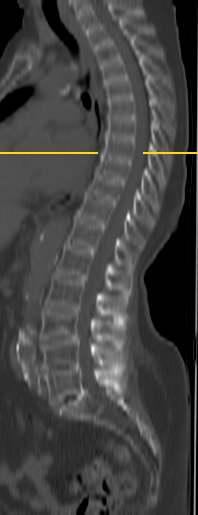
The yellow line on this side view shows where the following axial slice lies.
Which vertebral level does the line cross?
The line runs through the body of T8.
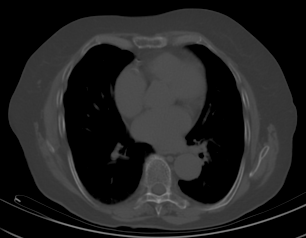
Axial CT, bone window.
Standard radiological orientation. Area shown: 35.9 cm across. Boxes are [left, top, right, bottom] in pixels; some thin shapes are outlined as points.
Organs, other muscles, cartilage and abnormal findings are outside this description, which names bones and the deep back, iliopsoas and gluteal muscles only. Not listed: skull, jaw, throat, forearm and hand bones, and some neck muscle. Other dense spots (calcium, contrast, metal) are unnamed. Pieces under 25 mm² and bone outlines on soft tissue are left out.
Part of T7: [155, 203, 161, 213]. The T8 vertebra is at [135, 157, 185, 208]. Left 5th rib: [231, 69, 240, 82]. Left 6th rib at [242, 93, 248, 108]. Left 7th rib at [245, 122, 249, 144]. Left 8th rib: outline 242,164 243,169 240,180 229,201 214,209 201,209 211,207 225,198 234,185. Right 5th rib: [62, 65, 71, 80]. Right 6th rib at [57, 92, 61, 106]. Right 7th rib at [59, 117, 64, 136]. Right 8th rib: [68, 155, 91, 202]. The sternum is at [134, 36, 164, 47]. The left scapula is at [250, 146, 268, 175]. The left deep back muscles are at [163, 204, 192, 217]. Right deep back muscles at [122, 205, 153, 217].